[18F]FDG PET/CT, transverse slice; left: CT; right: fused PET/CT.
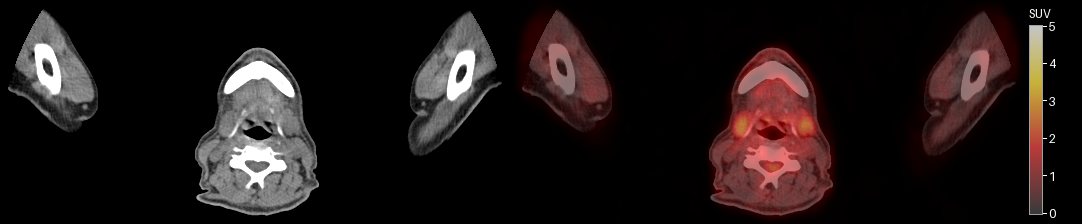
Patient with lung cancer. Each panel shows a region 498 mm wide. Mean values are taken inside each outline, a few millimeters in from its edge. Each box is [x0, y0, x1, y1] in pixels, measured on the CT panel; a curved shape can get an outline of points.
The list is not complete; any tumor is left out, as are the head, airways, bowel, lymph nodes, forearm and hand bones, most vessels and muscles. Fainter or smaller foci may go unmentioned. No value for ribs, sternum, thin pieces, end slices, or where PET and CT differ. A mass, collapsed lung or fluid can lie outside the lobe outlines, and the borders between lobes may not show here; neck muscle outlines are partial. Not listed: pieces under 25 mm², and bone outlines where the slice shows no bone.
Level of the middle cervical spine.
The left humerus is at [447, 50, 474, 100], SUVmean 0.6. The right humerus is at [35, 43, 60, 93], SUVmean 0.5. Cervical vertebra, [231, 146, 285, 187], SUVmean 1.5.
A focus of increased uptake lies at the level of the middle of the neck, right of the midline, in front of the spine, at [225, 121, 231, 132]; peak SUV 2.7 in this picture.